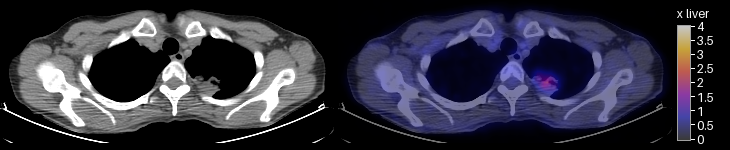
FDG PET/CT, axial view; left: CT; right: fused PET/CT.
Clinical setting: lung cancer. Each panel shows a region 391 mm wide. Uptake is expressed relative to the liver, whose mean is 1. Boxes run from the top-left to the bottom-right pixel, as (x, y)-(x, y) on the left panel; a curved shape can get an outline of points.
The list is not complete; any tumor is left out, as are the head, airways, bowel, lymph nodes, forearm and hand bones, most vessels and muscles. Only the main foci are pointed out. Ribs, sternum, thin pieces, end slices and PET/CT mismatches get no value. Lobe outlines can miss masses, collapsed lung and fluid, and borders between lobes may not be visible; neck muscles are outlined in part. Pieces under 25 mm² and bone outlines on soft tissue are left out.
The slice passes through the chest.
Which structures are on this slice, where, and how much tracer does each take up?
Left upper lobe, (185, 37)-(254, 97), mean uptake 0.2 times the liver's. The right upper lobe is at (90, 41)-(169, 101), mean uptake 0.2 times the liver's. The left deep back muscles are at (179, 95)-(201, 112), mean uptake 0.4 times the liver's. The right deep back muscles are at (147, 96)-(170, 113), mean uptake 0.3 times the liver's. Left clavicle, (185, 20)-(206, 36), mean uptake 0.4 times the liver's. The right clavicle is at (130, 19)-(155, 35), mean uptake 0.5 times the liver's. Right humerus at (36, 63)-(62, 84). Left scapula outline (284, 68) (291, 68) (295, 72) (295, 78) (278, 89) (278, 103) (269, 119) (261, 119) (266, 108) (266, 102) (262, 99) (250, 101) (229, 115) (244, 102) (259, 95): mean uptake 0.3 times the liver's. The right scapula is at outline (62, 74) (69, 84) (81, 89) (79, 97) (72, 101) (71, 108) (83, 124) (75, 124) (60, 109) (63, 96) (59, 92) (49, 91) (44, 86) (55, 82) and (90, 101)-(112, 119), mean uptake 0.4 times the liver's. Vertebra (162, 62)-(185, 80) and outline (162, 86) (172, 91) (183, 86) (189, 88) (176, 101) (175, 114) (172, 112) (171, 101) (160, 90): mean uptake 0.7 times the liver's. The right ribs are at (110, 34)-(127, 46) and (83, 57)-(90, 70) and (81, 74)-(90, 88) and (97, 95)-(147, 109). Left ribs: (211, 29)-(231, 41) and (255, 52)-(262, 67) and (248, 73)-(260, 90) and (205, 97)-(231, 105).
Focal uptake in the chest, left of the midline, at (204, 78)-(213, 87): peak uptake 1.8 times the liver's mean.